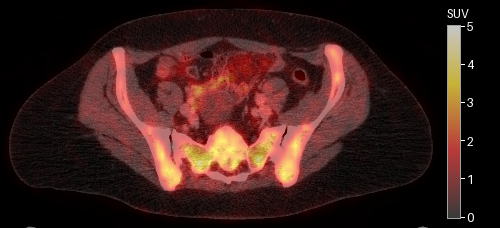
PET/CT with FDG, axial slice; PET fused with CT.
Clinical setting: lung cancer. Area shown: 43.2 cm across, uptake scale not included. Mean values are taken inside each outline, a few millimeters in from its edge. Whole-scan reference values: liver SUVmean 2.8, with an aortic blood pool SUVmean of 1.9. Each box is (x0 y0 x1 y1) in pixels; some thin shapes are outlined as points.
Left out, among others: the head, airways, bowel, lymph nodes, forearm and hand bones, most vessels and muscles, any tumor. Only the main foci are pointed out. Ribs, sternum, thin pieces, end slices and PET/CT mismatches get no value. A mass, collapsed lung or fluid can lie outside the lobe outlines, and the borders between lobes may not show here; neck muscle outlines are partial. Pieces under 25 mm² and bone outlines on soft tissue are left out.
Pelvis.
Left iliac artery: (256 94 264 103). Right iliac artery: (187 96 193 103). Left iliac vein at (256 105 270 118). Right iliac vein: (181 104 193 116). The left deep back muscles are at (237 179 264 189). The right deep back muscles are at (190 177 223 190), SUVmean about 1.1. Left gluteus maximus (304 147 338 172): SUVmean about 0.6. The right gluteus maximus is at outline 99,136 138,154 152,168 155,176 148,178 113,155 99,143, SUVmean about 0.6. The left gluteus medius is at outline 353,68 363,74 366,84 367,107 363,119 323,150 305,158 311,137 347,96, SUVmean about 0.8. Right gluteus medius outline 93,70 101,71 101,93 106,103 146,142 150,158 80,119 80,93: SUVmean about 0.8. The right gluteus minimus is at (105 60 123 113). The left iliacus is at outline 325,65 329,65 332,71 329,98 309,118 301,123 291,123 285,114 302,97 321,86, SUVmean about 0.8. Left psoas, (262 79 287 109), SUVmean about 1.1. Right iliopsoas, (127 71 183 126), SUVmean about 0.9. Left ilium, outline 327,45 337,45 343,51 343,92 304,144 296,180 290,186 284,186 274,173 274,159 288,127 312,122 333,92 333,71 325,55, SUVmean about 2.5. The right ilium is at outline 117,47 124,50 126,93 133,112 150,127 169,130 170,156 180,164 181,173 173,189 162,186 147,139 117,99 113,55 113,48, SUVmean about 2.4. Sacrum (171 125 284 183): SUVmean about 2.9.